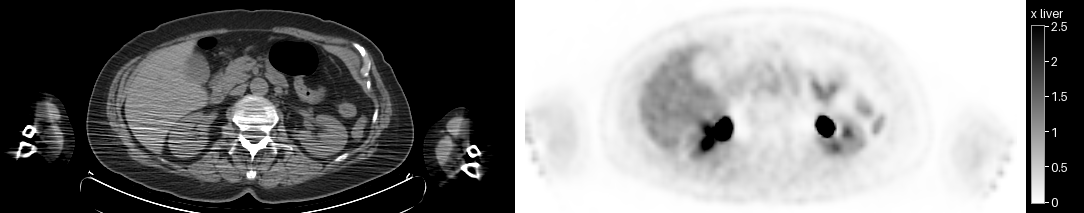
[18F]FDG PET/CT, transverse slice; left: CT; right: PET, darker meaning more uptake.
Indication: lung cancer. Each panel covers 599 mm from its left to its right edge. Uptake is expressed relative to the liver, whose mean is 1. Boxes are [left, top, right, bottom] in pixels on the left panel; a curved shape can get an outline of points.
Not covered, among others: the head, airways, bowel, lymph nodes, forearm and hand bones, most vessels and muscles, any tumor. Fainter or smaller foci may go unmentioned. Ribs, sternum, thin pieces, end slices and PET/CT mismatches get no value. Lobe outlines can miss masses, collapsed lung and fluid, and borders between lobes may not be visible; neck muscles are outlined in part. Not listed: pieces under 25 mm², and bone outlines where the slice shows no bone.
The slice passes through the abdomen.
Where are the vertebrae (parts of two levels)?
At [234, 108, 277, 131] and outline 241,136 251,144 257,144 268,137 273,143 279,145 274,149 267,143 264,147 258,149 251,159 250,151 239,140 and [247, 171, 254, 178].
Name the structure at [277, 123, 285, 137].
Left psoas.
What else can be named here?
Left deep back muscles: [259, 150, 314, 186]; mean uptake 0.3 times the liver's
Aorta: [250, 77, 268, 94]; mean uptake 0.8 times the liver's
Right deep back muscles: [192, 153, 246, 181]; mean uptake 0.5 times the liver's
Right psoas: [223, 116, 232, 135]
Liver: [125, 40, 208, 153]; here 1.0 times the whole liver's mean
Left rib: [336, 156, 343, 160]
Right kidney: [169, 112, 208, 157]; mean uptake 1.9 times the liver's
Gallbladder: [187, 53, 209, 83]; mean uptake 0.3 times the liver's
Left kidney: [294, 115, 347, 156]; mean uptake 1.2 times the liver's
Pancreas: [221, 58, 247, 88]; mean uptake 0.6 times the liver's
Inferior vena cava: [230, 85, 245, 94]
Increased uptake in or close to the left kidney lies at [300, 116, 320, 137]; peak above 2.5 times the liver's mean, the top of the scale. On PET there is increased uptake at [185, 116, 217, 151], in or next to the right kidney (peak above 2.5 times the liver's mean, the top of the scale).